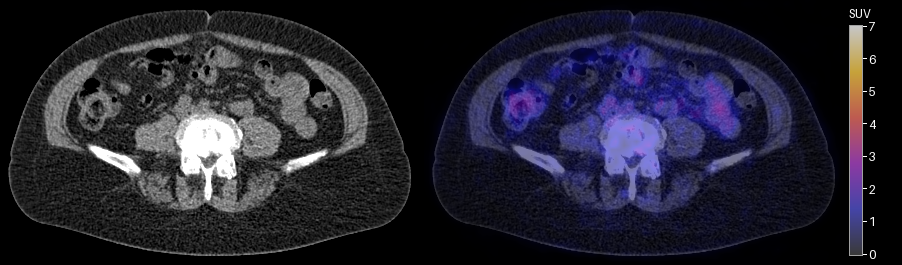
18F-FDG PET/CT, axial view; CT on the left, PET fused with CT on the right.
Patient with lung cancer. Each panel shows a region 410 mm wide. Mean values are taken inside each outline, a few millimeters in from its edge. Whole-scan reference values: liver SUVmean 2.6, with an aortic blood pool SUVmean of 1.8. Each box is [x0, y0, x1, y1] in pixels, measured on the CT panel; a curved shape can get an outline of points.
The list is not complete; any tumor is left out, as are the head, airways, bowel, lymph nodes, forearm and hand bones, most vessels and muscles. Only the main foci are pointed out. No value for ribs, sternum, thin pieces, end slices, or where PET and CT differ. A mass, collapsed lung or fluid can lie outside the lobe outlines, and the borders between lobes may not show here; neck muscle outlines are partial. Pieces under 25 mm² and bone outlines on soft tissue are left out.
Level of the iliac crests.
The left common iliac artery is at [200, 99, 208, 106]. Right iliac artery: [177, 95, 192, 106]. Left common iliac vein at [189, 104, 213, 112]. Right common iliac vein at [174, 105, 187, 118]. Left deep back muscles [216, 176, 275, 211]: SUVmean about 0.6. Right deep back muscles, [142, 170, 202, 208], SUVmean about 0.5. Left psoas, [240, 116, 278, 154], SUVmean about 0.8. Right psoas, [136, 115, 176, 151], SUVmean about 1.0. Left ilium: outline 325,149 327,152 324,155 310,163 290,171 285,171 283,168 289,159 301,158. Right ilium, outline 88,144 127,156 141,171 136,175 128,174 116,164 97,157 88,148, SUVmean about 0.8. Vertebrae (parts of two levels), [179, 125, 236, 198] and [186, 164, 199, 172] and [217, 165, 230, 177], SUVmean about 1.2.